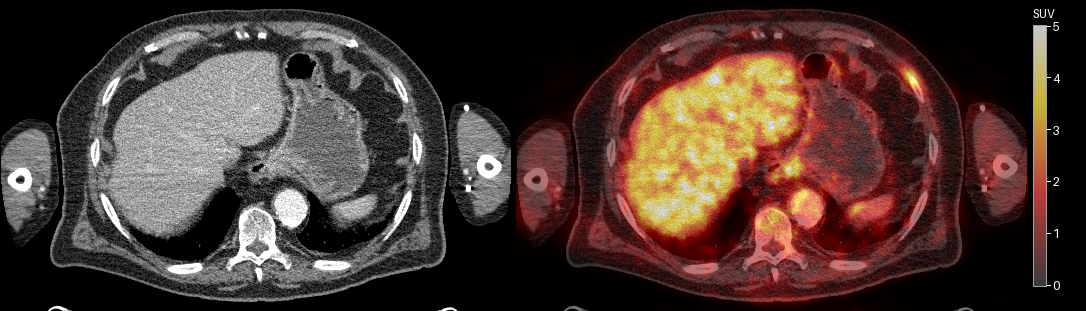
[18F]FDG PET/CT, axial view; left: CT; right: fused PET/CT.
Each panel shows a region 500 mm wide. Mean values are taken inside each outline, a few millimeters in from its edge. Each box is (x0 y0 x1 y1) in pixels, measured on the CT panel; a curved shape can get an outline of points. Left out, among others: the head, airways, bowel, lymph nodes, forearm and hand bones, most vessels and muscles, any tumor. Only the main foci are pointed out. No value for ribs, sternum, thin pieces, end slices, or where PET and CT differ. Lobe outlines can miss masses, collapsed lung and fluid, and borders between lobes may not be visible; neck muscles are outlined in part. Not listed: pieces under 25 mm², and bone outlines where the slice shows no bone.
Lower chest and upper abdomen.
On this slice:
- Liver: (109 52 285 229); SUVmean 3.4
- Left lower lobe: (297 197 388 256); SUVmean 0.9
- Right lower lobe: outline 226,187 233,190 239,205 222,240 205,256 172,259 149,250 138,239 140,235 168,244 189,233 215,195; SUVmean 0.7
- Spleen: (332 195 374 220); SUVmean 2.0
- Stomach: (271 52 368 200); SUVmean 0.9; within 1 cm of its outline or inside it: peak above SUV 5, the top of the scale
- Aorta: (274 189 307 225); SUVmean 2.5
- Left deep back muscles: (264 263 316 283); SUVmean 0.8
- Right deep back muscles: (203 264 253 283); SUVmean 0.7
- Left humerus: (477 154 501 178); SUVmean 1.1
- Right humerus: (8 167 31 191); SUVmean 0.7
- Vertebrae (parts of two levels): (226 207 291 270) and (255 267 260 277); SUVmean 2.5
- Right ribs: (103 80 117 105) and (91 140 99 166) and (103 195 128 237) and (171 263 202 273)
- Left ribs: (394 78 407 102) and (414 135 420 163) and (385 194 410 239) and (314 260 347 270)